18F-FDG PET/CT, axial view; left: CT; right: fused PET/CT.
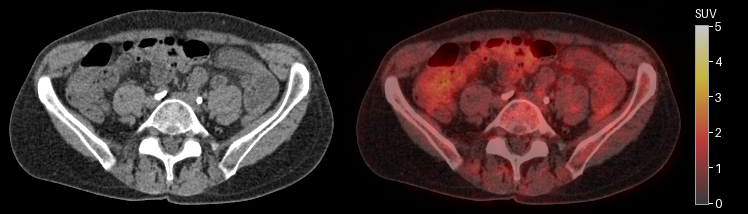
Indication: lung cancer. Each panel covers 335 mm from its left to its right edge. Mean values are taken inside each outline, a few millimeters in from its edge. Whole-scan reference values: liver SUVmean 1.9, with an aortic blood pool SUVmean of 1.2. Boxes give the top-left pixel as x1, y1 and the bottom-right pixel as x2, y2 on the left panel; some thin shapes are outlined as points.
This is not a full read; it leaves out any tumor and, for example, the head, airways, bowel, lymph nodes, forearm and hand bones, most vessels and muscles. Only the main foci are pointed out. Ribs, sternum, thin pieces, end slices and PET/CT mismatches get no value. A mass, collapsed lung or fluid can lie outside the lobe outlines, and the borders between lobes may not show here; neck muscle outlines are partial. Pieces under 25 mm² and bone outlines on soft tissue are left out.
Level of the iliac crests.
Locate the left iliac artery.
At x1=193 y1=94 x2=203 y2=103.
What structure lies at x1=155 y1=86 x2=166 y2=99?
Right iliac artery.
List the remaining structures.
Left ilium: outline 295,61 302,63 308,72 306,93 280,122 252,144 237,164 234,174 226,179 218,164 233,141 249,134 277,113 286,97 290,67; SUVmean about 1.1
Left psoas: x1=207 y1=87 x2=239 y2=122; SUVmean about 1.1
Right deep back muscles: x1=117 y1=152 x2=163 y2=191; SUVmean about 0.8
Vertebra: x1=138 y1=100 x2=208 y2=136 and outline 152,140 156,141 157,148 163,155 177,157 183,153 187,143 197,154 175,160 171,166 172,177 167,179 164,161 154,154 143,153 144,147; SUVmean about 1.4
Left iliac vein: x1=173 y1=92 x2=200 y2=113
Right gluteus medius: outline 50,114 79,137 88,147 91,156 78,153 56,133 50,122; SUVmean about 0.5
Left iliacus: x1=237 y1=109 x2=276 y2=136
Right iliac vein: x1=144 y1=97 x2=156 y2=108
Left gluteus medius: outline 300,101 305,101 305,113 293,134 262,159 244,165 243,160 250,150; SUVmean about 0.7
Left deep back muscles: x1=177 y1=160 x2=217 y2=193; SUVmean about 0.8
Right psoas: x1=113 y1=84 x2=145 y2=117; SUVmean about 0.9
Sacrum: x1=212 y1=143 x2=217 y2=149
Right ilium: outline 41,75 48,75 55,97 63,108 108,146 114,157 109,169 104,168 81,138 40,99 38,81; SUVmean about 0.9